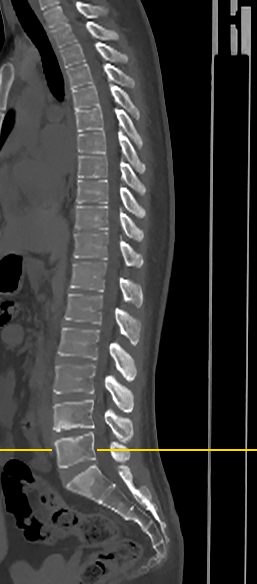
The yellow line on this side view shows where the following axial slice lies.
The line runs through the body of L5.
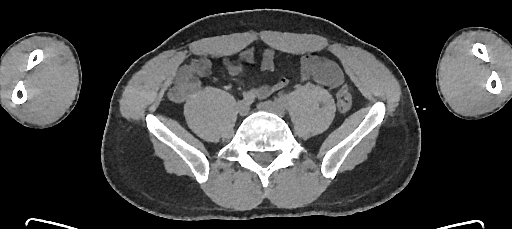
Axial CT, soft-tissue window.
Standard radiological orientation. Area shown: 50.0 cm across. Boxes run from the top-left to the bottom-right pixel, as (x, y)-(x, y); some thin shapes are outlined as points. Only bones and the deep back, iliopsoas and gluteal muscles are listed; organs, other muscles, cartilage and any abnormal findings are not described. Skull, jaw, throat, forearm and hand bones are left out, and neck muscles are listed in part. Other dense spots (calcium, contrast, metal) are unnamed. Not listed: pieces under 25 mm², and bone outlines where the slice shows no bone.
L5 vertebra at (219, 112)-(300, 186). The left ilium is at outline (379, 100) (386, 104) (383, 120) (352, 147) (338, 166) (334, 179) (325, 179) (321, 173) (324, 155) (349, 137). Right ilium at outline (146, 112) (151, 112) (176, 137) (205, 155) (209, 169) (205, 183) (196, 180) (189, 164) (171, 146) (147, 130) (144, 123). Left deep back muscles at (272, 167)-(322, 205). Right deep back muscles: (211, 166)-(260, 206). Left gluteus medius: (343, 132)-(377, 171). Right gluteus medius at (149, 136)-(190, 177). Left psoas: (286, 85)-(331, 134). The left iliacus is at outline (360, 109) (364, 109) (364, 114) (344, 137) (333, 143) (324, 143) (326, 138) (349, 116). The right iliopsoas is at (161, 89)-(236, 143).